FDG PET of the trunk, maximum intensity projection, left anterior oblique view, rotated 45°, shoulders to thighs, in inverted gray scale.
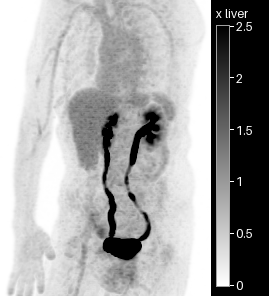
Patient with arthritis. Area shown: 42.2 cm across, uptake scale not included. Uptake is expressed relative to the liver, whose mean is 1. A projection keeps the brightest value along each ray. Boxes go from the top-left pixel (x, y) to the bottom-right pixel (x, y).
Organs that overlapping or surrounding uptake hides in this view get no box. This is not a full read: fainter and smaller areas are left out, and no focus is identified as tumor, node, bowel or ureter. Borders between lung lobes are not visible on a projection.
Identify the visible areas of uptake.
The liver is at (66, 87) to (125, 172), projected value about 1.1 x the liver's mean. The spleen is at (150, 92) to (177, 125), projected value about 0.9 x the liver's mean. The left kidney is at (132, 102) to (169, 152), peak above 2.5 times the liver's mean, the top of the scale. The right kidney is at (97, 104) to (125, 155), peak above 2.5 times the liver's mean, the top of the scale. The urinary bladder is at (99, 228) to (150, 261), peak above 2.5 times the liver's mean, the top of the scale.
Further areas of uptake project over the abdomen or pelvis at (104, 186) to (117, 234), (101, 148) to (110, 185), (141, 211) to (151, 231) and (127, 191) to (136, 202); brightest of these: peak above 2.5 times the liver's mean, the top of the scale.